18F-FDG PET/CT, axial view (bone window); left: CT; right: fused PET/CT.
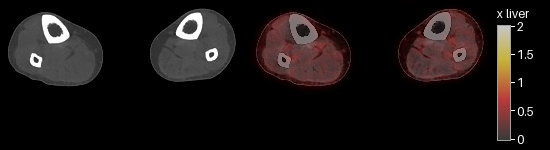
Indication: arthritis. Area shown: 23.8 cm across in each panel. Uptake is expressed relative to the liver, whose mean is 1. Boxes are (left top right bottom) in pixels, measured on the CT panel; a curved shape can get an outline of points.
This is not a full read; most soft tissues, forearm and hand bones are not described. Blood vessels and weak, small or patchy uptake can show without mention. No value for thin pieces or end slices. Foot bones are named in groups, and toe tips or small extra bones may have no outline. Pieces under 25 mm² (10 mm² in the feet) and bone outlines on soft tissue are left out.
The slice passes through the lower legs.
[{"structure": "left fibula", "location": "(205 46 218 61)"}, {"structure": "right fibula", "location": "(29 52 42 67)"}, {"structure": "left tibia", "location": "(176 11 203 41)", "uptake": "about 0.1 x liver"}, {"structure": "right tibia", "location": "(41 14 69 44)", "uptake": "about 0.1 x liver"}]